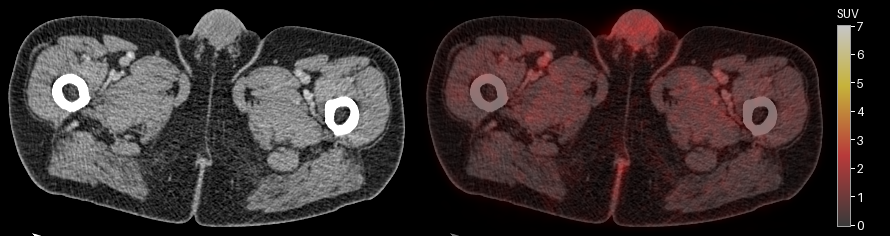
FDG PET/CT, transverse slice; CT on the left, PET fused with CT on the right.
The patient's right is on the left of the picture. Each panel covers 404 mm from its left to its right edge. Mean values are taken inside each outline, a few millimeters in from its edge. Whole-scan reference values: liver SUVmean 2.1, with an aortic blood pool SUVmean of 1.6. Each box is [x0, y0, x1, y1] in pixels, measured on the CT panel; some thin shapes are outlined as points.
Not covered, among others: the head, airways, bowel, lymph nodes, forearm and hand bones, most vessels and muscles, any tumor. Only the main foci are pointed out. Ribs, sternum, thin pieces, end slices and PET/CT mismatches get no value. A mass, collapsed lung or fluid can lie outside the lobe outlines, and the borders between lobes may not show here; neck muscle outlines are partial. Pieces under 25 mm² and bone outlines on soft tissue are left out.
Upper thighs.
[{"structure": "left gluteus maximus", "location": "[257, 150, 359, 207]", "uptake": "SUVmean 0.5"}, {"structure": "right gluteus maximus", "location": "[57, 133, 142, 193]", "uptake": "SUVmean 0.5"}, {"structure": "left femur", "location": "[325, 96, 358, 135]", "uptake": "SUVmean 0.5"}, {"structure": "right femur", "location": "[52, 74, 89, 111]", "uptake": "SUVmean 0.6"}]